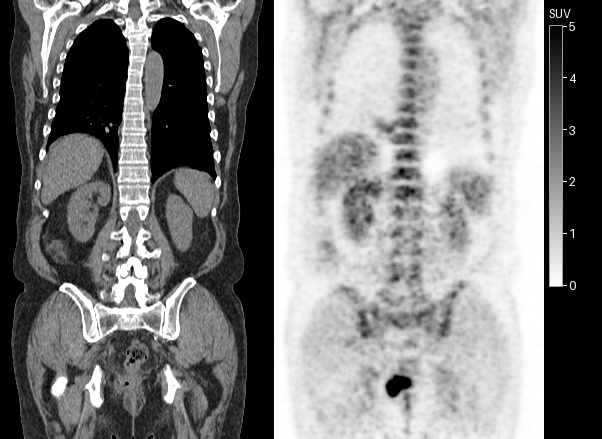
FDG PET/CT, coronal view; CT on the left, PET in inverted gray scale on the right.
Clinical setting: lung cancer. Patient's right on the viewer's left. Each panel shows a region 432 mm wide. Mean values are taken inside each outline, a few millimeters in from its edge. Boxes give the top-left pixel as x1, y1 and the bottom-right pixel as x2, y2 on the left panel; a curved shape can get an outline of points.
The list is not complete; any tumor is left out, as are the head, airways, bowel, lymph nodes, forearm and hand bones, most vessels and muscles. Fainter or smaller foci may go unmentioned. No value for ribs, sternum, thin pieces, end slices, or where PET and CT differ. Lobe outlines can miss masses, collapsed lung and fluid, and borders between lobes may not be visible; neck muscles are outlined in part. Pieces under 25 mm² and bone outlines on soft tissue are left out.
The plane lies in the back part of the trunk.
On this slice:
Left kidney: x1=165 y1=193 x2=192 y2=250; SUVmean 2.2
Right kidney: x1=67 y1=180 x2=110 y2=241; SUVmean 2.7
Liver: x1=41 y1=135 x2=103 y2=203; SUVmean 2.2
Left lower lobe: x1=151 y1=66 x2=215 y2=181; SUVmean 0.5
Right lower lobe: x1=48 y1=69 x2=126 y2=168; SUVmean 0.7
Left upper lobe: x1=151 y1=19 x2=203 y2=70; SUVmean 0.6
Right upper lobe: x1=62 y1=19 x2=127 y2=78; SUVmean 0.5
Spleen: x1=173 y1=167 x2=214 y2=217; SUVmean 2.1
Aorta: x1=145 y1=51 x2=162 y2=112; SUVmean 1.6
Left gluteus maximus: x1=216 y1=351 x2=233 y2=393 and x1=200 y1=411 x2=217 y2=438; SUVmean 0.8
Right gluteus maximus: x1=29 y1=347 x2=39 y2=363 and x1=37 y1=375 x2=40 y2=380
Left gluteus medius: x1=180 y1=285 x2=230 y2=363; SUVmean 1.1
Right gluteus medius: x1=32 y1=291 x2=80 y2=367; SUVmean 1.1
Left psoas: x1=149 y1=212 x2=159 y2=235
Right psoas: x1=112 y1=201 x2=115 y2=215
Left ilium: x1=163 y1=278 x2=195 y2=339; SUVmean 2.6
Left hip bone: x1=163 y1=364 x2=179 y2=402; SUVmean 1.5
Right ilium: outline 62,283 71,283 89,300 98,334 97,340 90,342 85,339 80,310 71,296 60,290; SUVmean 2.7
Right hip bone: x1=85 y1=364 x2=101 y2=406; SUVmean 1.9
Sacrum: x1=94 y1=302 x2=164 y2=337; SUVmean 2.5
Left clavicle: x1=182 y1=0 x2=195 y2=7
Right clavicle: x1=77 y1=0 x2=89 y2=5
Right femur: x1=52 y1=377 x2=65 y2=395
Left humerus: x1=213 y1=0 x2=240 y2=12; SUVmean 1.0
Right humerus: x1=34 y1=0 x2=57 y2=12; SUVmean 0.6
Left scapula: outline 193,2 212,2 216,8 221,9 222,11 225,11 226,13 228,13 228,16 226,17 226,20 221,28 220,35 218,36 218,52 220,60 219,62 220,80 218,84 217,91 216,91 215,88 217,83 219,56 216,44 215,34 213,31 213,28 211,27 210,24 206,20 202,20 201,18 194,18 193,15 191,14 190,8; SUVmean 1.6
Right scapula: outline 59,0 65,0 66,2 79,2 81,7 77,14 71,14 70,16 66,16 65,18 60,20 54,30 53,38 47,56 47,68 43,77 43,83 46,88 46,95 44,97 42,82 43,66 41,61 41,49 44,33 43,13 44,11 53,8; SUVmean 1.8
Vertebrae (parts of 19 levels): x1=119 y1=0 x2=128 y2=3 and x1=139 y1=0 x2=148 y2=3 and x1=140 y1=0 x2=159 y2=12 and x1=110 y1=2 x2=126 y2=12 and x1=125 y1=13 x2=146 y2=33 and x1=128 y1=32 x2=146 y2=44 and x1=130 y1=47 x2=146 y2=59 and x1=128 y1=60 x2=143 y2=72 and x1=126 y1=73 x2=141 y2=85 and x1=124 y1=86 x2=141 y2=100 and x1=123 y1=101 x2=143 y2=115 and x1=123 y1=116 x2=145 y2=130 and x1=121 y1=133 x2=145 y2=145 and x1=119 y1=148 x2=146 y2=162 and x1=118 y1=167 x2=148 y2=181 and x1=119 y1=186 x2=148 y2=202 and x1=119 y1=206 x2=130 y2=218 and x1=137 y1=206 x2=148 y2=218 and x1=111 y1=227 x2=129 y2=256 and x1=137 y1=229 x2=148 y2=254 and x1=142 y1=246 x2=159 y2=258 and x1=116 y1=248 x2=122 y2=256 and x1=102 y1=253 x2=108 y2=260 and x1=121 y1=257 x2=141 y2=277 and outline 116,266 118,266 118,277 121,280 128,276 130,278 132,276 135,280 141,280 143,266 146,266 146,277 143,278 143,286 139,294 131,279 124,285 122,292 119,292 119,278 116,277 and x1=101 y1=285 x2=122 y2=301 and x1=135 y1=285 x2=158 y2=301; SUVmean 3.0
Right ribs: x1=95 y1=4 x2=110 y2=14 and x1=115 y1=19 x2=123 y2=23 and x1=76 y1=24 x2=85 y2=33 and x1=66 y1=41 x2=72 y2=48 and x1=60 y1=53 x2=65 y2=61 and x1=57 y1=66 x2=62 y2=72 and x1=53 y1=79 x2=59 y2=87 and x1=53 y1=94 x2=59 y2=102 and x1=48 y1=109 x2=54 y2=119 and x1=43 y1=126 x2=49 y2=136 and x1=39 y1=148 x2=43 y2=158 and x1=34 y1=180 x2=39 y2=188 and x1=43 y1=210 x2=47 y2=217
Left ribs: x1=148 y1=15 x2=162 y2=20 and x1=173 y1=15 x2=186 y2=23 and x1=148 y1=28 x2=150 y2=35 and x1=194 y1=34 x2=200 y2=40 and x1=202 y1=49 x2=207 y2=57 and x1=204 y1=62 x2=209 y2=70 and x1=207 y1=77 x2=211 y2=87 and x1=207 y1=94 x2=212 y2=104 and x1=208 y1=111 x2=214 y2=123 and x1=210 y1=129 x2=216 y2=140 and x1=215 y1=150 x2=219 y2=162 and x1=215 y1=176 x2=220 y2=187 and x1=211 y1=208 x2=215 y2=215
Increased uptake in or close to the right kidney lies at x1=77 y1=219 x2=78 y2=222; peak SUV 4.1 in this picture.
There is also increased uptake at x1=112 y1=375 x2=136 y2=397 (peak above SUV 5, the top of the scale), outside the named organs.